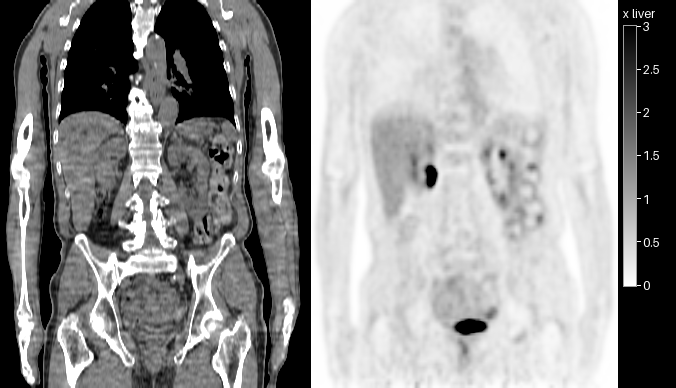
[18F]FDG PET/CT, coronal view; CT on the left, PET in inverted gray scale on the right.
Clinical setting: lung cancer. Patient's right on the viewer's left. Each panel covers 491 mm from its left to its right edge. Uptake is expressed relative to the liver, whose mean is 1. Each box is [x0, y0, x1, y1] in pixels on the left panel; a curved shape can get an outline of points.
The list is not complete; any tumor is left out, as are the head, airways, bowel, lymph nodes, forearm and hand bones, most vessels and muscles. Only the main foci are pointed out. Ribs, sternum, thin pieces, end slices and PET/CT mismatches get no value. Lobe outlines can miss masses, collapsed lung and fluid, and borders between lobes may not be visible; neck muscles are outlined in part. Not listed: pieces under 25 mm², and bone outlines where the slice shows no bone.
The plane lies in the middle of the trunk.
Right adrenal gland at [116, 128, 122, 134]. Urinary bladder, [138, 325, 161, 337], peak over 3 x liver, where the scale ends. The left kidney is at [168, 144, 209, 209], mean uptake 1.2 times the liver's. The right kidney is at [95, 138, 124, 184], mean uptake 1.3 times the liver's. Liver [59, 113, 118, 231]: here 1.0 times the whole liver's mean. Left lower lobe, [172, 59, 233, 124] and [155, 16, 175, 77], mean uptake 0.3 times the liver's. Right lower lobe [59, 41, 137, 121]: mean uptake 0.4 times the liver's. Right middle lobe: [64, 69, 79, 77]. Left upper lobe [160, 0, 225, 74]: mean uptake 0.2 times the liver's. The right upper lobe is at [66, 0, 131, 68], mean uptake 0.3 times the liver's. Spleen, [221, 122, 233, 140] and [179, 125, 181, 130], mean uptake 0.7 times the liver's. Stomach [181, 119, 212, 140]: mean uptake 0.7 times the liver's. The aorta is at [147, 38, 165, 74] and [158, 97, 176, 127], mean uptake 0.8 times the liver's. Pulmonary artery: [176, 56, 187, 74]. Left gluteus medius, [219, 247, 253, 315], mean uptake 0.3 times the liver's. Right gluteus medius [58, 244, 88, 318]: mean uptake 0.4 times the liver's. The left gluteus minimus is at outline 218,269 220,269 220,277 217,287 220,299 229,310 231,318 226,318 221,310 218,309 211,290 212,278. The right gluteus minimus is at outline 89,275 93,275 96,282 95,303 88,315 77,315 78,310 82,310 88,303 91,293. Left psoas outline 163,169 167,169 176,188 180,206 186,219 184,231 182,231 180,222 175,215 173,200 164,190 162,184: mean uptake 0.2 times the liver's. Left iliacus: [195, 244, 219, 262]. The right psoas is at [112, 169, 129, 221], mean uptake 0.5 times the liver's. The right iliacus is at [93, 247, 107, 259]. The left ilium, acetabulum and ischium are at outline 224,235 232,235 234,243 226,253 226,256 220,260 214,269 210,282 210,293 214,300 214,306 219,310 221,318 211,322 209,337 205,337 204,340 198,340 190,349 187,349 178,365 177,362 174,362 175,350 182,350 187,343 193,307 196,303 196,291 191,277 191,263 194,263 195,266 206,266 207,263 211,263 218,256, mean uptake 0.3 times the liver's. Right ilium, acetabulum and ischium outline 76,235 84,235 92,256 99,263 107,263 109,257 111,257 117,282 113,288 111,299 118,322 118,334 124,349 133,357 134,362 132,365 125,365 119,354 114,353 114,350 111,349 106,338 100,337 95,331 92,310 98,296 97,278 84,253 75,243: mean uptake 0.4 times the liver's. The sacrum is at [112, 253, 176, 281], mean uptake 0.6 times the liver's. Left femur [207, 316, 250, 387]: mean uptake 0.2 times the liver's. Right femur, [57, 316, 92, 387], mean uptake 0.3 times the liver's. The left humerus is at [262, 106, 283, 177], mean uptake 0.2 times the liver's. Right humerus, [12, 113, 32, 180], mean uptake 0.2 times the liver's. Left scapula: [219, 0, 231, 18]. Right scapula at [60, 0, 79, 24]. Vertebrae (parts of 10 levels), [136, 0, 140, 2] and [133, 6, 154, 27] and [133, 25, 147, 40] and [139, 94, 143, 96] and [131, 113, 154, 130] and [130, 131, 160, 146] and [130, 150, 160, 171] and [133, 172, 157, 187] and [150, 191, 168, 218] and [127, 194, 142, 218] and [152, 210, 174, 231] and [119, 213, 145, 234] and [159, 228, 176, 246] and [123, 232, 143, 249] and [145, 247, 159, 252], mean uptake 0.6 times the liver's. Right ribs at [130, 3, 135, 12] and [73, 19, 79, 30] and [64, 41, 70, 49] and [60, 59, 66, 68] and [58, 78, 63, 93] and [56, 103, 60, 118] and [53, 131, 57, 143] and [56, 163, 60, 174] and [65, 191, 69, 196]. Left ribs: [199, 0, 206, 5] and [155, 6, 159, 15] and [213, 22, 219, 30] and [220, 41, 225, 49] and [223, 63, 229, 71] and [229, 84, 235, 99] and [234, 116, 239, 130] and [237, 141, 241, 152] and [234, 172, 237, 184].
On PET there is increased uptake at [143, 319, 175, 334], in or next to the urinary bladder (peak over 3 x liver, where the scale ends). Increased uptake in or close to the left kidney lies at [189, 150, 193, 159]; peak uptake 2.8 times the liver's mean. On PET there is increased uptake at [114, 166, 126, 187], in or next to the right kidney (peak over 3 x liver, where the scale ends).